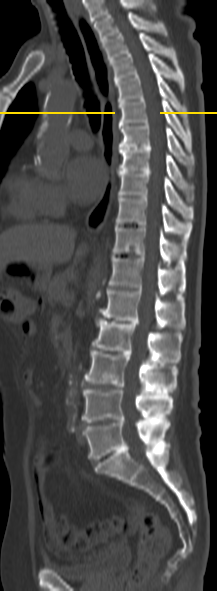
Sagittal CT along the spine; the yellow line, broken over the vertebra, marks the level of the next picture.
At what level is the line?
The slice is at T6.
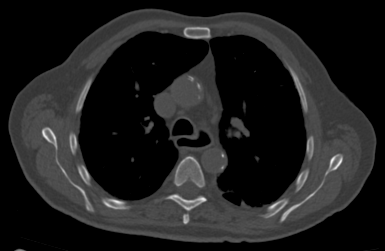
Axial CT, bone window.
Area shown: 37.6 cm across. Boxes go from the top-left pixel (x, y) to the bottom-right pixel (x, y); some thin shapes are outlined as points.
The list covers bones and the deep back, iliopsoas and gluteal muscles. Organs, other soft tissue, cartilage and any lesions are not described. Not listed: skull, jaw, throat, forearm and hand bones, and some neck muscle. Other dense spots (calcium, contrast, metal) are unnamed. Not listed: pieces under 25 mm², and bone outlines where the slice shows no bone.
Part of T5 at (184, 213) to (188, 223). T6: (175, 156) to (204, 186) and outline (173, 193) (177, 193) (184, 200) (194, 200) (199, 197) (206, 198) (206, 200) (189, 209) (185, 209) (180, 203) (172, 199) (162, 199) (156, 202) (156, 200) (168, 197). Left rib 3: (290, 69) to (306, 112). The left rib 4 is at (307, 136) to (312, 160). The left rib 5 is at (295, 170) to (308, 192). Left rib 6: (261, 200) to (286, 217). Right rib 3 at (76, 80) to (91, 112). The right rib 4 is at (70, 133) to (77, 154). Right rib 5: (78, 166) to (89, 185). Right rib 6 at (102, 198) to (129, 208). Sternum at (183, 26) to (210, 38). Left scapula: outline (338, 153) (343, 156) (339, 166) (326, 175) (322, 185) (312, 196) (282, 220) (282, 214) (287, 208) (300, 202) (319, 186) (331, 158). Right scapula: outline (46, 126) (56, 137) (57, 159) (60, 165) (69, 178) (84, 191) (92, 209) (87, 208) (80, 191) (68, 180) (56, 162) (54, 146) (42, 135) (42, 128). Left paraspinal muscles: (193, 204) to (226, 223). Right paraspinal muscles: (149, 203) to (181, 222).